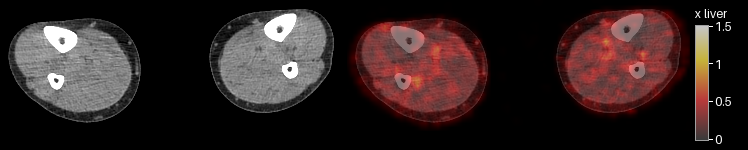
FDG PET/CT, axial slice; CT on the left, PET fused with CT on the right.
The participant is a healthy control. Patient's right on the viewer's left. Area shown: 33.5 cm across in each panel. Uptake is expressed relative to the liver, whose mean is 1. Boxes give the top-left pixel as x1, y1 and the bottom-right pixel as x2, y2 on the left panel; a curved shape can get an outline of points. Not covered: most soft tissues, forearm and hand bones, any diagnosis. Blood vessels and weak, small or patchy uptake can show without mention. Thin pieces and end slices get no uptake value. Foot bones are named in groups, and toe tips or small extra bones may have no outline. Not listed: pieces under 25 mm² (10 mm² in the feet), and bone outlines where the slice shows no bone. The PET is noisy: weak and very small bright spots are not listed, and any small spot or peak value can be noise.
Lower legs.
Left fibula x1=282 y1=61 x2=297 y2=78: about 0.2 x liver. The right fibula is at x1=48 y1=73 x2=63 y2=89. Left tibia x1=264 y1=13 x2=296 y2=41: about 0.1 x liver. Right tibia, x1=44 y1=26 x2=77 y2=52, about 0.1 x liver.